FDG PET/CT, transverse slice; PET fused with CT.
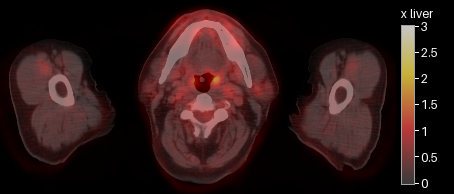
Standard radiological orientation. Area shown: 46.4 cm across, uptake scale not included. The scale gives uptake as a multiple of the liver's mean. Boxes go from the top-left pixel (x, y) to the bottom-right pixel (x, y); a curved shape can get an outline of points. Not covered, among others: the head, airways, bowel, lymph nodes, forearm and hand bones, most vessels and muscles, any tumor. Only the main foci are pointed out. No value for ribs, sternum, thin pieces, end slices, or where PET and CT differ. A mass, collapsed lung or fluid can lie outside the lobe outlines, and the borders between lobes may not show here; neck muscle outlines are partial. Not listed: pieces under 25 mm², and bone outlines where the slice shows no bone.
Level of the upper cervical spine.
Left humerus, (329, 79) to (352, 113), mean uptake 0.3 times the liver's. The right humerus is at (49, 74) to (73, 105), mean uptake 0.3 times the liver's. Cervical vertebrae (parts of two levels) at (197, 94) to (210, 109) and (224, 101) to (229, 107) and (190, 103) to (202, 110) and (206, 103) to (212, 109) and (215, 109) to (226, 116) and (181, 111) to (193, 118) and outline (216, 115) (223, 115) (225, 118) (217, 122) (206, 137) (203, 135) (204, 128) (201, 126) (198, 134) (195, 135) (195, 127) (191, 119) (202, 125).
A focus of increased uptake lies at the level of the upper neck, left of the midline, in front of the spine, at (212, 76) to (219, 83); peak uptake 1.7 times the liver's mean.